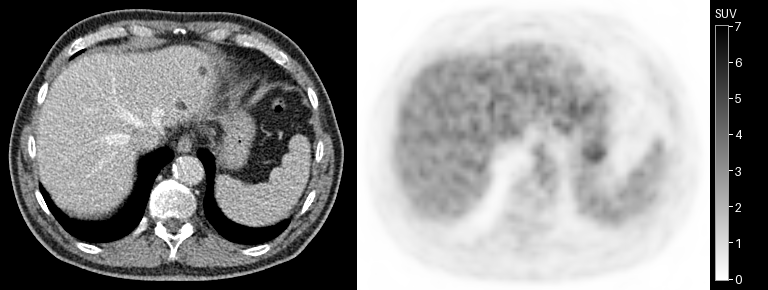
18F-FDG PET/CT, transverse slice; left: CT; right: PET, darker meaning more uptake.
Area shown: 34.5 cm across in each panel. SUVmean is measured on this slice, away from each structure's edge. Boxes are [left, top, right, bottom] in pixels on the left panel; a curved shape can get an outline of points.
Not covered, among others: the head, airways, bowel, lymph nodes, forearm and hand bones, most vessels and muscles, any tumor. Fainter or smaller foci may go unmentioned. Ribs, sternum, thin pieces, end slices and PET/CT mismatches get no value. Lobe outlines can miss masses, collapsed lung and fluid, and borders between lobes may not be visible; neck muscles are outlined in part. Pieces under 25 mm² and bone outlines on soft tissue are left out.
Level of the lung bases and upper abdomen.
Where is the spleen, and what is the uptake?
At [215, 134, 311, 225]; SUVmean 2.2.
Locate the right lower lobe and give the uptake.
Outline 161,149 169,151 172,158 155,174 141,218 128,233 109,241 87,241 67,232 48,209 41,186 49,201 68,219 81,222 112,219 135,195 142,160; SUVmean 0.4.
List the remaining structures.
Right deep back muscles: [109, 237, 168, 262]; SUVmean 0.8
Stomach: [218, 109, 255, 168]; SUVmean 3.1; in or next to it: peak SUV 4.7 in this picture
Aorta: [173, 156, 204, 184]; SUVmean 2.4
Inferior vena cava: [132, 131, 158, 150]; SUVmean 2.3
Liver: [36, 45, 218, 215]; SUVmean 2.7
Left ribs: [280, 56, 289, 67] and [309, 88, 317, 107] and [316, 142, 321, 159] and [302, 191, 314, 212] and [244, 245, 269, 255]
Vertebrae (parts of two levels): [150, 180, 189, 216] and [155, 222, 164, 230] and [181, 223, 192, 230] and outline 156,231 173,237 187,231 191,231 191,235 182,239 178,243 174,256 170,256 172,250 169,243 161,236 156,235
Left lower lobe: outline 201,149 212,157 212,199 225,219 255,230 288,220 285,229 260,242 232,241 219,233 205,215 207,174 198,156; SUVmean 0.6
Right ribs: [70, 40, 79, 53] and [38, 83, 47, 101] and [28, 136, 34, 156] and [36, 191, 47, 212] and [138, 219, 145, 230] and [76, 243, 100, 252]
Left deep back muscles: [181, 239, 237, 264]; SUVmean 0.7